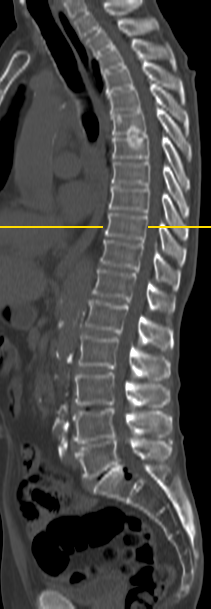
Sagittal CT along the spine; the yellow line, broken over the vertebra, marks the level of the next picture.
The line crosses the T10 vertebral body.
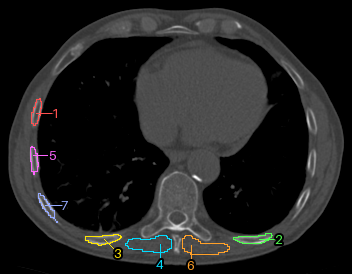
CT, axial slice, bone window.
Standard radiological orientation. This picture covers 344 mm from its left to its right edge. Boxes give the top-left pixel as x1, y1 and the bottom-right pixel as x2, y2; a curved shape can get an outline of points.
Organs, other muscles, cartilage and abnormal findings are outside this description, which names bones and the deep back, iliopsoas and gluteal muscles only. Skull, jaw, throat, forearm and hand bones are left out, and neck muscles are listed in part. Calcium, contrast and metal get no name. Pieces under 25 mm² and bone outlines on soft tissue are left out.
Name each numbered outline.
1: right 7th rib
2: left 10th rib
3: right 10th rib
4: right deep back muscles
5: right 8th rib
6: left deep back muscles
7: right 9th rib
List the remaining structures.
Part of T9: x1=173 y1=235 x2=180 y2=252
T10 vertebra: x1=141 y1=170 x2=211 y2=240
Left 6th rib: x1=282 y1=61 x2=303 y2=86
Left 7th rib: x1=307 y1=109 x2=317 y2=132
Left 8th rib: x1=309 y1=149 x2=315 y2=175
Left 9th rib: x1=293 y1=187 x2=309 y2=217
Right 6th rib: outline 79,42 83,42 83,50 80,50 77,57 71,60 63,69 55,72 62,56 68,50 77,46